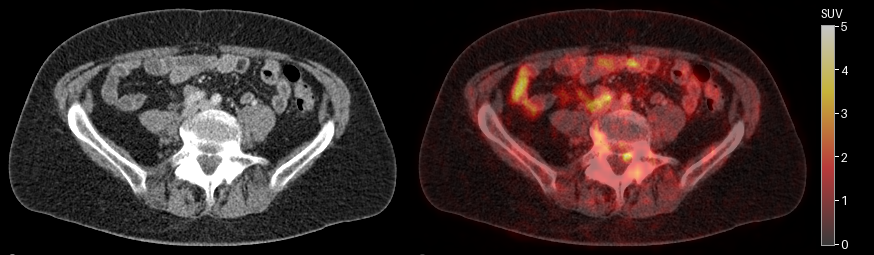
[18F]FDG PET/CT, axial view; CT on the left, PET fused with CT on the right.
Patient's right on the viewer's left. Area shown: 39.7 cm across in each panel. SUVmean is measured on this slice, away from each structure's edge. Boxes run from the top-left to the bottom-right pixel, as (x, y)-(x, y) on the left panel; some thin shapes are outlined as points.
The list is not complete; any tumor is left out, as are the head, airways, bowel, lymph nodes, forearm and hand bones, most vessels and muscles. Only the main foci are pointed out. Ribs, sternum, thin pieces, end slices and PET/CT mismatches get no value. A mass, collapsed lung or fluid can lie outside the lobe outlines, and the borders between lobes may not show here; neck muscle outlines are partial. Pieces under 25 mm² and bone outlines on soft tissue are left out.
Lower abdomen, at the iliac crests.
[{"structure": "left common iliac artery", "location": "(212, 95)-(222, 104)"}, {"structure": "right iliac artery", "location": "(183, 91)-(203, 104)"}, {"structure": "left common iliac vein", "location": "(198, 99)-(212, 109)"}, {"structure": "right common iliac vein", "location": "(183, 104)-(197, 118)"}, {"structure": "left deep back muscles", "location": "(216, 179)-(268, 217)", "uptake": "SUVmean about 0.8"}, {"structure": "right deep back muscles", "location": "(149, 173)-(202, 215)", "uptake": "SUVmean about 0.8"}, {"structure": "right gluteus medius", "location": "outline (78, 142) (94, 148) (111, 162) (120, 171) (121, 178) (113, 177) (92, 163) (79, 150)", "uptake": "SUVmean about 0.7"}, {"structure": "left psoas", "location": "(239, 105)-(272, 140)", "uptake": "SUVmean about 0.9"}, {"structure": "right psoas", "location": "(143, 110)-(178, 140)", "uptake": "SUVmean about 0.8"}, {"structure": "left ilium", "location": "outline (329, 119) (334, 124) (329, 143) (296, 170) (278, 191) (270, 187) (275, 171) (308, 147)", "uptake": "SUVmean about 0.9"}, {"structure": "right ilium", "location": "outline (75, 101) (83, 107) (95, 132) (122, 158) (145, 171) (145, 191) (133, 191) (117, 166) (70, 129) (67, 111)", "uptake": "SUVmean about 0.9"}, {"structure": "vertebrae (parts of two levels)", "location": "(204, 110)-(234, 123) and outline (181, 130) (191, 131) (198, 138) (210, 141) (235, 141) (241, 153) (254, 156) (258, 161) (239, 170) (229, 181) (223, 178) (212, 190) (214, 201) (210, 204) (206, 200) (205, 187) (179, 178) (184, 165) (180, 161) (175, 163) (172, 158) (184, 146)", "uptake": "SUVmean about 1.8"}]